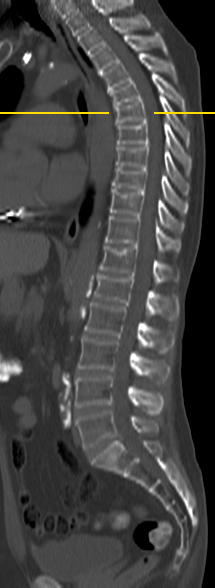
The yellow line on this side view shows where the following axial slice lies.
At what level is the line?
The line crosses the T6 vertebral body.
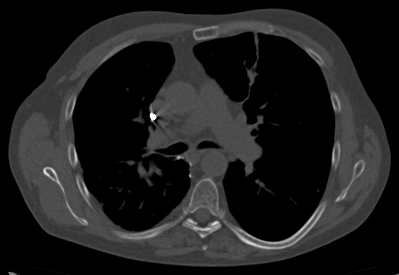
Transverse CT slice, bone window.
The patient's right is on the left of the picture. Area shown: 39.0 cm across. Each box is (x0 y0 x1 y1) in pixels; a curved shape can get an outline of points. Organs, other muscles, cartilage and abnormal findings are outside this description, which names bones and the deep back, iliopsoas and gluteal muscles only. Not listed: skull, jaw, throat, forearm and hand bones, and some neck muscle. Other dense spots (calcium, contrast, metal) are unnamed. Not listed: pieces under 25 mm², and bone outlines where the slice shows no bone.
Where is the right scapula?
Outline 47,166 54,169 68,204 77,216 86,220 86,224 82,224 72,215 60,187 44,174 43,168.
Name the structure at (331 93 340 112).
Left 5th rib.
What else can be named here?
Left 7th rib: outline 324,202 313,226 295,243 280,249 248,244 220,216 224,211 230,224 257,239 280,242 297,233
Right 3rd rib: (100 42 130 62)
Right 4th rib: (65 97 75 121)
Part of T7: (187 219 195 223)
Right 6th rib: (76 176 92 207)
Left deep back muscles: (210 231 244 253)
Sternum: (193 26 218 39)
Left 3rd rib: (265 25 281 34)
T6 vertebra: (187 177 220 215) and (182 220 221 236)
Right 7th rib: outline 183,208 184,215 181,219 154,236 127,238 116,232 144,233 177,220 182,214
Left 6th rib: (331 142 340 170)
Left scapula: (336 160 364 200)
Right deep back muscles: (161 228 198 247)
Left 4th rib: (307 48 323 66)
Right 5th rib: (68 143 76 167)